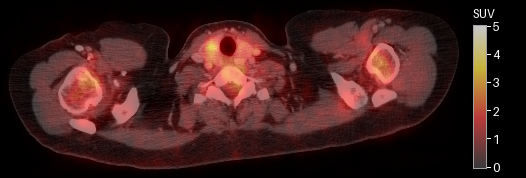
18F-FDG PET/CT, axial slice; fused image.
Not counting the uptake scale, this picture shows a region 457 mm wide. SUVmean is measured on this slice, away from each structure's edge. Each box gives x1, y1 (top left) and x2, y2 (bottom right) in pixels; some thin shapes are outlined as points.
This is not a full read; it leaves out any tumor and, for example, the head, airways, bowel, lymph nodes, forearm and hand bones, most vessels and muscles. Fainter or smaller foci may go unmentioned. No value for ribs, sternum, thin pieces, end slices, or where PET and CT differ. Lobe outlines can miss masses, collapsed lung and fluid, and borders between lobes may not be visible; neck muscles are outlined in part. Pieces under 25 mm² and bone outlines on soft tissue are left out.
The slice passes through the thoracic inlet.
The left thyroid lobe is at x1=234 y1=39 x2=252 y2=64. The right thyroid lobe is at x1=199 y1=36 x2=222 y2=65. Left deep back muscles: x1=238 y1=100 x2=263 y2=127. Right deep back muscles: x1=201 y1=102 x2=226 y2=127. Left clavicle at x1=332 y1=74 x2=366 y2=107. The right clavicle is at x1=111 y1=89 x2=138 y2=123. The left humerus is at x1=366 y1=43 x2=399 y2=85. Right humerus: x1=58 y1=66 x2=101 y2=115. Left scapula: x1=372 y1=84 x2=395 y2=106. Right scapula at x1=70 y1=116 x2=94 y2=133. The vertebrae (parts of two levels) are at outline 227,67 236,68 252,79 260,79 253,82 251,92 237,103 235,100 240,91 249,87 246,86 251,81 248,78 240,83 229,81 221,84 212,81 205,86 198,86 201,82 205,84 214,79 and x1=194 y1=88 x2=220 y2=104 and x1=252 y1=88 x2=268 y2=99 and x1=214 y1=93 x2=225 y2=101.